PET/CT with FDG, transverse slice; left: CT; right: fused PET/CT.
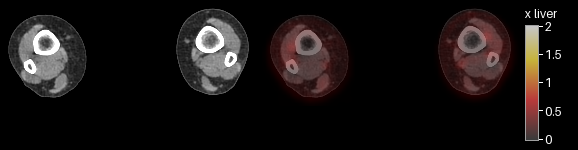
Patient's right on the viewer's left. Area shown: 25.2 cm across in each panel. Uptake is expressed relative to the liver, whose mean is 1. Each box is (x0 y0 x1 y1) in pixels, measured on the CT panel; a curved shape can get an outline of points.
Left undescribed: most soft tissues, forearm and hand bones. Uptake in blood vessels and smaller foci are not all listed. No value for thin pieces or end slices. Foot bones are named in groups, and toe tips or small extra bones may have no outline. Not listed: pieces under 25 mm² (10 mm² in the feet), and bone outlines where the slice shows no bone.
The slice passes through the lower legs.
Left fibula at (224 52 236 66). Right fibula: (24 59 36 73). Left tibia, (195 26 223 53), mean uptake 0.1 times the liver's. The right tibia is at (33 30 59 55), mean uptake 0.1 times the liver's.